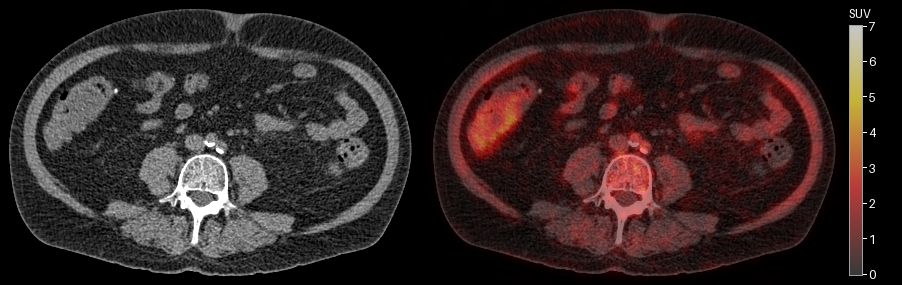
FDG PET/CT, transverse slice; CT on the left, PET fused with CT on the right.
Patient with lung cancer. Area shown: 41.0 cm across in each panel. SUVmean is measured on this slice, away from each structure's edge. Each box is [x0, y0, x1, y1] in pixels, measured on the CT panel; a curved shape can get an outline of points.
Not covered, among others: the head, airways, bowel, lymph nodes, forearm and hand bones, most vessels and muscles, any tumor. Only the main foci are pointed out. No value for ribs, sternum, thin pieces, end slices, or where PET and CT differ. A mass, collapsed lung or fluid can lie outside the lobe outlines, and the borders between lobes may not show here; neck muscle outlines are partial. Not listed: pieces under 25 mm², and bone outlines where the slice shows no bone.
Abdomen.
[{"structure": "left common iliac artery", "location": "[216, 142, 226, 153]"}, {"structure": "right common iliac artery", "location": "[205, 134, 216, 145]"}, {"structure": "inferior vena cava", "location": "[185, 134, 204, 150]", "uptake": "SUVmean 1.4"}, {"structure": "left deep back muscles", "location": "[202, 214, 269, 255]", "uptake": "SUVmean 0.9"}, {"structure": "right deep back muscles", "location": "[125, 209, 190, 252]", "uptake": "SUVmean 1.0"}, {"structure": "left psoas", "location": "[231, 156, 264, 202]", "uptake": "SUVmean 1.2"}, {"structure": "right psoas", "location": "[144, 146, 178, 193]", "uptake": "SUVmean 1.1"}, {"structure": "vertebra", "location": "outline 205,154 221,160 226,168 227,201 235,207 228,208 227,212 222,207 216,213 205,215 199,222 193,244 194,217 190,209 182,207 179,199 175,205 160,200 174,192 185,163 191,157", "uptake": "SUVmean 2.3"}]